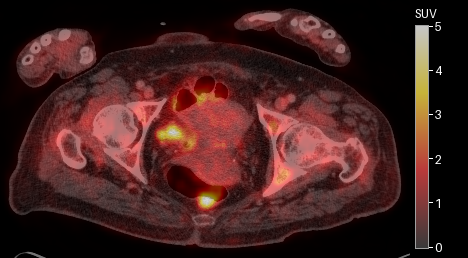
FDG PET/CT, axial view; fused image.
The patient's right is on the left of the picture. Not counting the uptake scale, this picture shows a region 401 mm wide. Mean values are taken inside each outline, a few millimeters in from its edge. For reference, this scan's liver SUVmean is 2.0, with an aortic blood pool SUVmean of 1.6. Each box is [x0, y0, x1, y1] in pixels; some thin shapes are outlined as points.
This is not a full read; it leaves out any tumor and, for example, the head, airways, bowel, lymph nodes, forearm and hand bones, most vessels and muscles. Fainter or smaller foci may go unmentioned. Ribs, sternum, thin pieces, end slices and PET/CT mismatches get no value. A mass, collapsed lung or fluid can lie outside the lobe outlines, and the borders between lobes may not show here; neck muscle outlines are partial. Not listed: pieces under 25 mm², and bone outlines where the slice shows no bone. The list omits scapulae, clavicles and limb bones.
Pelvic level.
Structures:
- Left iliac or femoral artery: [287, 94, 295, 102]
- Right iliac or femoral artery: [136, 80, 144, 89]
- Left iliac or femoral vein: [275, 97, 287, 110]
- Right iliac or femoral vein: [142, 86, 154, 98]
- Left gluteus maximus: [224, 185, 364, 230]; SUVmean 0.5
- Right gluteus maximus: outline 48,159 65,170 160,200 175,211 178,222 172,227 161,226 68,195 45,179 42,166; SUVmean 0.5
- Left iliopsoas: [299, 96, 329, 124]; SUVmean 0.9
- Right iliopsoas: [101, 77, 130, 98]; SUVmean 0.6
- Left hip bone: outline 258,103 267,110 297,120 294,127 278,134 277,147 287,159 303,166 306,171 266,196 262,194 272,182 275,157 272,137 259,119; SUVmean 1.8
- Right hip bone: outline 162,99 166,99 147,126 141,142 138,154 141,181 104,150 107,146 123,145 138,125 135,114 131,115 125,107 127,103 160,102; SUVmean 1.4
- Coccyx or lowest sacrum: [196, 214, 209, 224]
There is increased uptake at [202, 196, 213, 205] and [167, 128, 178, 136] (highest among them: peak above SUV 5, the top of the scale).